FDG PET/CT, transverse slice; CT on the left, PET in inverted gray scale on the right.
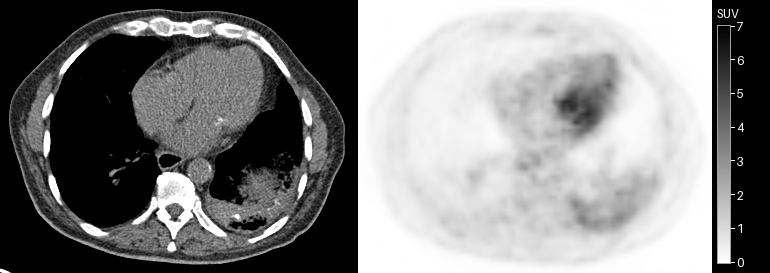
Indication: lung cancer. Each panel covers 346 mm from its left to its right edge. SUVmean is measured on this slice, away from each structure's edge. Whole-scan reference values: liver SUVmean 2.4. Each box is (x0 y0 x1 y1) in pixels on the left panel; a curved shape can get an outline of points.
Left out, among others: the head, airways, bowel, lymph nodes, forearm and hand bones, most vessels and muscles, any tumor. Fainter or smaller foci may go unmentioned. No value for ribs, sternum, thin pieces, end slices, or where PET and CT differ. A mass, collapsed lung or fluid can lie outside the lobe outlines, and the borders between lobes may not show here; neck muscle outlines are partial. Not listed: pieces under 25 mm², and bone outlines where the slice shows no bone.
Chest.
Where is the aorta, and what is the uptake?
At (187 158 212 183); SUVmean about 1.4, below the liver.
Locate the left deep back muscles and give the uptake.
At (178 226 224 251); SUVmean about 0.9.
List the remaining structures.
Right ribs: (59 47 83 74) and (42 95 52 117) and (44 132 49 157) and (50 176 61 205) and (133 198 156 224) and (82 224 106 236)
Left atrium: (167 113 218 151); SUVmean about 1.8, below the liver
Left upper lobe: (242 81 301 155); SUVmean about 0.2, well below the liver
Right ventricle: (162 46 234 102); SUVmean about 1.6, below the liver
Left lower lobe: (213 144 245 195) and (261 118 266 125); SUVmean about 0.7, well below the liver
Myocardium: outline 238,47 248,47 257,53 263,64 264,85 254,115 238,131 227,135 222,134 222,130 238,119 258,85 258,64 252,55 244,52 235,55 224,67 217,85 194,111 190,100 216,64; SUVmean about 2.5, similar to the liver
Vertebrae (parts of three levels): (158 174 194 217) and (158 217 188 237) and (169 243 174 251)
Left ribs: (253 35 289 77) and (302 101 311 125) and (306 138 311 160) and (298 175 306 199) and outline 197,202 199,202 203,214 224,232 225,236 218,235 202,225 193,211 and (249 218 286 242)
Sternum: (164 21 193 35)
Right lower lobe: (53 127 158 226); SUVmean about 0.7, well below the liver
Right deep back muscles: (122 223 168 246); SUVmean about 1.0
Right middle lobe: (50 35 166 168); SUVmean about 0.4, well below the liver
Spleen: (252 178 266 191)
Right atrium: (132 75 186 132); SUVmean about 1.6, below the liver
Left ventricle: (195 53 257 131); SUVmean about 3.9, above the liver
A focus of increased uptake lies in the chest, left of the midline, at (221 217 226 222); peak SUV 3.4 in this picture.